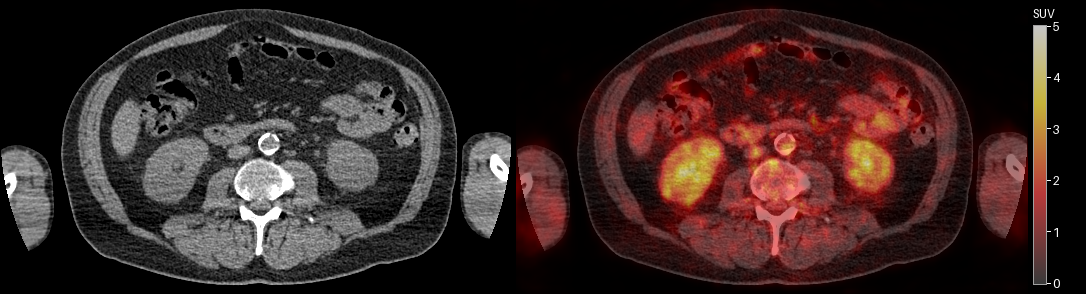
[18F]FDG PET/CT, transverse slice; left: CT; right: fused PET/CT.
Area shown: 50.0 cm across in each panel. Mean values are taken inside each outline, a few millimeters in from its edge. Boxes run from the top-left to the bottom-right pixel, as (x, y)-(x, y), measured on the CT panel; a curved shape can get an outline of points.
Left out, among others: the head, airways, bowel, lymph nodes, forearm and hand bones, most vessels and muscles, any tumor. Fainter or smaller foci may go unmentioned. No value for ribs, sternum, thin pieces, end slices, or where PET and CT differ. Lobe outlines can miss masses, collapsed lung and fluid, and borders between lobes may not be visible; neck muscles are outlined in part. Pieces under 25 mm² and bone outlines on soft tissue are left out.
The slice passes through the abdomen.
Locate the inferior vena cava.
At (228, 145)-(250, 158).
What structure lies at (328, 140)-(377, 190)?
Left kidney, SUVmean 2.9.
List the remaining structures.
Left psoas: (288, 162)-(317, 207); SUVmean 0.9
Aorta: (258, 133)-(279, 153); SUVmean 2.2
Right deep back muscles: (178, 222)-(254, 266); SUVmean 0.9
Right psoas: (204, 168)-(231, 209); SUVmean 1.1
Left deep back muscles: (266, 220)-(334, 266); SUVmean 0.9
Liver: (111, 100)-(140, 155)
Vertebra: (234, 159)-(286, 199) and outline (241, 208) (260, 217) (274, 208) (279, 210) (277, 218) (271, 218) (263, 225) (260, 239) (262, 249) (259, 253) (257, 253) (257, 227) (251, 219) (241, 218); SUVmean 1.9
Right kidney: (143, 137)-(207, 201); SUVmean 3.0
Increased uptake in or close to the left kidney lies at (348, 160)-(352, 166); peak SUV 4.5 in this picture. On PET there is increased uptake at (164, 165)-(178, 176), in or next to the right kidney (peak SUV 4.4 in this picture).